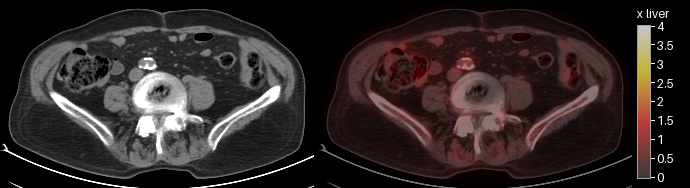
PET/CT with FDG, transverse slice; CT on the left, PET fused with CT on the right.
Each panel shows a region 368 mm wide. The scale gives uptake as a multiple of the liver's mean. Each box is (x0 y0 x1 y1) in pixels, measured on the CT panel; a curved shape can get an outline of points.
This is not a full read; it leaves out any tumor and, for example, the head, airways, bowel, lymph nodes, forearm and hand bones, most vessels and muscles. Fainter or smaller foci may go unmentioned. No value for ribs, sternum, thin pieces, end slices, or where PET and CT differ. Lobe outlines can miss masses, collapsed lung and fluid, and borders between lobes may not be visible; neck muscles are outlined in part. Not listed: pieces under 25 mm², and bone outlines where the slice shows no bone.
Level of the iliac crests.
| Structure | Location | Uptake |
|---|---|---|
| left common iliac artery | (148 59 155 68) | - |
| right common iliac artery | (139 59 147 67) | - |
| inferior vena cava | (129 68 142 80) | - |
| left deep back muscles | (166 135 206 163) | mean uptake 0.4 times the liver's |
| right deep back muscles | (112 132 154 165) | mean uptake 0.4 times the liver's |
| left gluteus medius | (229 115 256 133) | - |
| right gluteus medius | (68 116 92 132) | - |
| left psoas | (187 77 212 108) | mean uptake 0.3 times the liver's |
| right psoas | (104 85 127 111) | mean uptake 0.3 times the liver's |
| left ilium | outline 274,87 279,87 279,93 273,101 234,121 215,147 213,149 210,146 208,138 215,126 | mean uptake 0.5 times the liver's |
| right ilium | outline 51,93 66,99 105,126 112,136 110,142 105,144 90,126 61,108 | mean uptake 0.5 times the liver's |
| vertebrae (parts of two levels) | (133 73 166 106) and outline 183,97 184,110 189,115 199,117 201,122 188,121 180,130 167,119 174,113 159,108 177,105 and (136 117 150 134) and (142 120 153 136) and (167 121 174 129) and (156 137 161 152) | - |